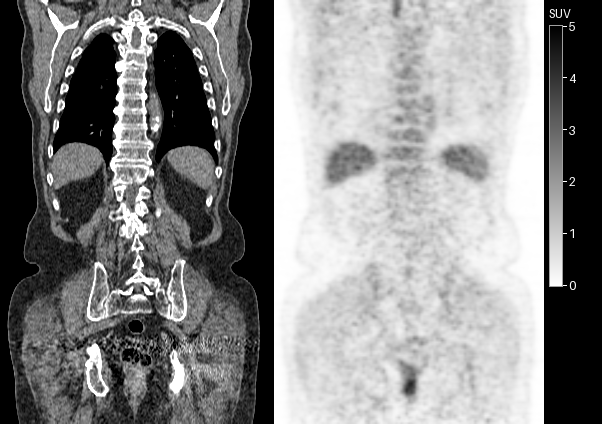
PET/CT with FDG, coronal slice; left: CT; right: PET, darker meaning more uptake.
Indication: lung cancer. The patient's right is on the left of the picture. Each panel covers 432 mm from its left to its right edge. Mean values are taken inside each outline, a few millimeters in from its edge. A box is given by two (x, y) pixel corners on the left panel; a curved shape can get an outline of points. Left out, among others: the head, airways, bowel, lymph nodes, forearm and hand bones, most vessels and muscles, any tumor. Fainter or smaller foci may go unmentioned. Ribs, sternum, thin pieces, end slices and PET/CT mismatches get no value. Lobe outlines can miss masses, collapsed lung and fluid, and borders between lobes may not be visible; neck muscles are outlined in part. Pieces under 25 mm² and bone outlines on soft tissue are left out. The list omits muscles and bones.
The plane lies in the back part of the trunk.
Structures:
- Liver: (52, 143)-(102, 188); mean SUV 2.5
- Lower lobe of the left lung: (155, 36)-(216, 160); mean SUV 0.7
- Lower lobe of the right lung: (53, 54)-(116, 162); mean SUV 0.7
- Upper lobe of the left lung: (162, 30)-(176, 35)
- Upper lobe of the right lung: (76, 34)-(114, 70); mean SUV 0.7
- Spleen: (167, 144)-(213, 188); mean SUV 2.3
- Aorta: (146, 88)-(161, 128)
Further areas of uptake in the abdomen or pelvis: (132, 383)-(137, 389); SUV up to 4.2 here.